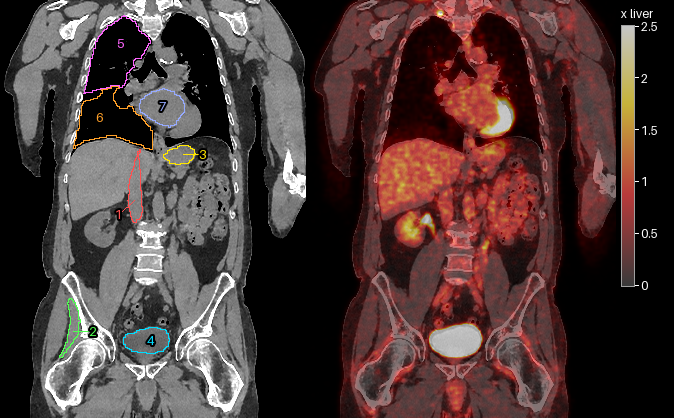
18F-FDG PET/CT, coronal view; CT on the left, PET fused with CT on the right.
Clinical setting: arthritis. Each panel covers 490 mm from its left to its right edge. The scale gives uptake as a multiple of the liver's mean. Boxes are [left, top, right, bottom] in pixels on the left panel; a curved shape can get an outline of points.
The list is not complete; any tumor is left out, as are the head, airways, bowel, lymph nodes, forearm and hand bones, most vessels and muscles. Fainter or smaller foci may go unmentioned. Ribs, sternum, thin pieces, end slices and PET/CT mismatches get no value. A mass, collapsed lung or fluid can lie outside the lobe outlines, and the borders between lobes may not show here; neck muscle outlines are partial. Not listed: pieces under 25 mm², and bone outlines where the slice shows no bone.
The plane lies in the middle of the trunk.
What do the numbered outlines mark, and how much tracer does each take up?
1: inferior vena cava, mean uptake 0.9 times the liver's
2: right gluteus minimus, mean uptake 0.2 times the liver's
3: stomach, mean uptake 1.1 times the liver's
4: urinary bladder, peak over 2.5 x liver, where the scale ends
5: right upper lobe, mean uptake 0.2 times the liver's
6: right lower lobe, mean uptake 0.3 times the liver's
7: left atrium, mean uptake 1.0 times the liver's
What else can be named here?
Right kidney: [84, 210, 114, 246]; mean uptake 1.2 times the liver's
Liver: [68, 138, 138, 219] and [139, 149, 150, 178]; mean uptake on this slice 1.1 times the whole liver's mean
Left lower lobe: [192, 119, 231, 148] and [165, 138, 187, 144]; mean uptake 0.1 times the liver's
Right middle lobe: [114, 88, 127, 107] and [82, 90, 101, 102]
Left upper lobe: [162, 13, 227, 124]; mean uptake 0.3 times the liver's
Pancreas: [173, 164, 188, 178]; mean uptake 0.7 times the liver's
Myocardium: [171, 106, 201, 137]; over 2.5 x liver, where the scale ends
Left ventricle: [175, 111, 191, 128]
Aorta: [151, 190, 164, 217] and [160, 48, 176, 60]; mean uptake 0.9 times the liver's
Left iliac artery: [164, 260, 170, 282]
Left iliac vein: [158, 278, 172, 304]
Right iliac vein: [124, 282, 137, 301]
Portal and splenic vein: [170, 171, 174, 178]
Pulmonary artery: [129, 80, 154, 92] and [168, 65, 180, 77]; mean uptake 0.8 times the liver's
Left gluteus medius: [225, 290, 240, 356]; mean uptake 0.2 times the liver's
Right gluteus medius: [44, 287, 68, 363]; mean uptake 0.3 times the liver's
Left gluteus minimus: [212, 302, 229, 353]; mean uptake 0.2 times the liver's
Left iliopsoas: [168, 242, 216, 326]; mean uptake 0.2 times the liver's
Right iliopsoas: [81, 233, 133, 327]; mean uptake 0.2 times the liver's
Left ilium and acetabulum: outline 222,272 229,273 229,276 233,279 233,286 222,295 213,310 209,336 196,339 183,352 182,357 175,358 176,340 188,325 196,321 210,302 216,289 217,280; mean uptake 0.3 times the liver's
Left pubic bone: [145, 360, 165, 377]; mean uptake 0.4 times the liver's
Right ilium and acetabulum: outline 69,270 75,274 78,280 81,297 89,312 110,333 115,349 115,354 111,361 109,355 97,343 83,341 78,307 65,284 60,281; mean uptake 0.3 times the liver's
Right pubic bone: [125, 363, 143, 378]; mean uptake 0.4 times the liver's
Left femur: [186, 338, 243, 411]; mean uptake 0.2 times the liver's
Right femur: [45, 339, 105, 408]; mean uptake 0.1 times the liver's
Left humerus: [283, 149, 297, 188]; mean uptake 0.3 times the liver's
Left scapula: [219, 10, 246, 34] and [247, 0, 257, 2]; mean uptake 0.2 times the liver's
Right scapula: [60, 14, 87, 39] and [48, 0, 66, 9]; mean uptake 0.3 times the liver's
Vertebrae (parts of 7 levels): [136, 0, 144, 3] and [156, 0, 163, 2] and [125, 0, 144, 10] and [158, 0, 172, 9] and [139, 13, 162, 30] and [147, 33, 158, 39] and [137, 232, 163, 247] and [135, 254, 162, 269] and [136, 277, 155, 283]; mean uptake 0.7 times the liver's
Right ribs: [126, 13, 138, 19] and [100, 16, 114, 28] and [89, 39, 94, 49] and [84, 58, 90, 68] and [81, 75, 86, 84] and [77, 91, 81, 102] and [75, 109, 80, 120] and [70, 130, 76, 143] and [65, 153, 69, 162] and [64, 174, 66, 182] and [65, 204, 67, 207]
Left ribs: [173, 0, 181, 7] and [163, 13, 169, 19] and [196, 16, 207, 27] and [211, 39, 217, 48] and [217, 58, 221, 68] and [220, 75, 224, 85] and [224, 94, 229, 104] and [228, 113, 233, 124] and [230, 136, 235, 149] and [233, 159, 235, 170] and [234, 183, 237, 192] and [229, 212, 234, 218]
On PET there is increased uptake at [101, 234, 103, 236], [104, 230, 106, 232] and [111, 214, 122, 226], in or next to the right kidney (brightest of these: peak over 2.5 x liver, where the scale ends).